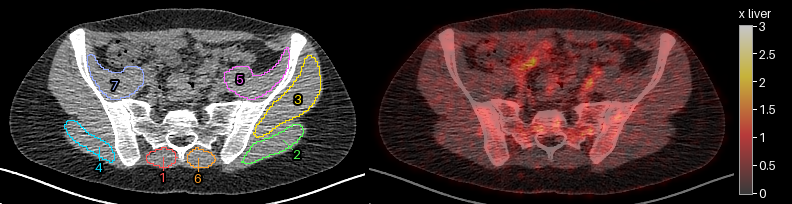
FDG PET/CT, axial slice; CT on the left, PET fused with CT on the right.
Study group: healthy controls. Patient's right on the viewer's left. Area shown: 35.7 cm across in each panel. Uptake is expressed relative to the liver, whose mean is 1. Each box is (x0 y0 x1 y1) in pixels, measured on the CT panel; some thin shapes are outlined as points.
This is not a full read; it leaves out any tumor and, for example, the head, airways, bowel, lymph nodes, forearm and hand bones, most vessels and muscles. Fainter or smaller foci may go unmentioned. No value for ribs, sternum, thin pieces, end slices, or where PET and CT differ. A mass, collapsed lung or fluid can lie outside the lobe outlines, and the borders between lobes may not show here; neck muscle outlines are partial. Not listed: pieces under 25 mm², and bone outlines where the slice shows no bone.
Pelvis.
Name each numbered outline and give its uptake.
1: right deep back muscles, mean uptake 0.2 times the liver's
2: left gluteus maximus, mean uptake 0.3 times the liver's
3: left gluteus medius, mean uptake 0.4 times the liver's
4: right gluteus maximus, mean uptake 0.3 times the liver's
5: left iliopsoas, mean uptake 0.4 times the liver's
6: left deep back muscles, mean uptake 0.3 times the liver's
7: right iliopsoas, mean uptake 0.4 times the liver's
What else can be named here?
Right iliac artery: (143 64 151 73)
Left iliac vein: (213 80 226 93)
Right iliac vein: (146 74 154 85)
Right gluteus medius: (49 57 111 137); mean uptake 0.4 times the liver's
Right gluteus minimus: (67 47 85 85)
Left ilium: outline 293,34 300,34 306,40 291,79 266,104 252,126 242,153 228,163 224,162 221,151 232,133 239,101 262,101 281,82 289,68; mean uptake 0.8 times the liver's
Right ilium: outline 76,29 85,32 86,66 92,82 112,103 125,100 123,106 128,112 140,155 132,165 126,165 119,157 112,123 79,71 70,42 70,34; mean uptake 0.8 times the liver's
Sacrum: (124 100 238 159); mean uptake 0.9 times the liver's